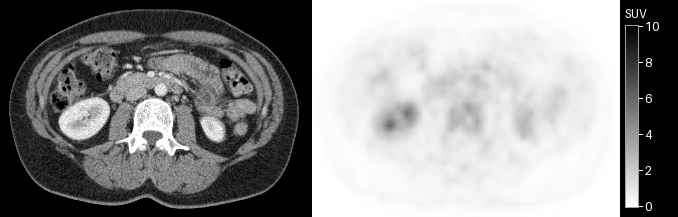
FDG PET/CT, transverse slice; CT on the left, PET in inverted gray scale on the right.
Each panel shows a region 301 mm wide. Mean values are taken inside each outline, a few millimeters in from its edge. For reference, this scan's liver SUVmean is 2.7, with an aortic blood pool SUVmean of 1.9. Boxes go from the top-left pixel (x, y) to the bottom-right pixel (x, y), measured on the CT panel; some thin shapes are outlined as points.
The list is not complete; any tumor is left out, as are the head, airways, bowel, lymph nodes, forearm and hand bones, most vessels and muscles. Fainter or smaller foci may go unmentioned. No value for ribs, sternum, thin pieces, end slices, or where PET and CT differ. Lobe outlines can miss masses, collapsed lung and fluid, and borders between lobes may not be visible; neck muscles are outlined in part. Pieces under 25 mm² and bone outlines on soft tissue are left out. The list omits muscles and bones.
The slice passes through the abdomen.
Left kidney, (200, 117) to (224, 142), mean SUV 2.4, similar to the liver. Right kidney (59, 97) to (108, 139): mean SUV 3.3, above the liver. Aorta at (154, 84) to (167, 94). The IVC is at (126, 86) to (145, 100).
On PET there is increased uptake at (72, 118) to (83, 130) and (91, 107) to (100, 119), in or next to the right kidney (highest among them: SUV up to 6.1 here).